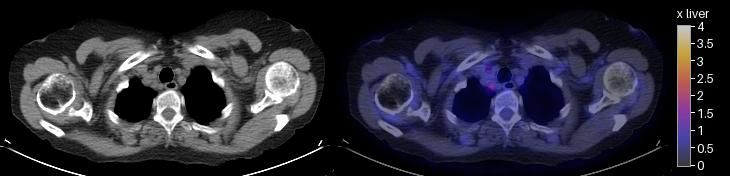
FDG PET/CT, axial slice; left: CT; right: fused PET/CT.
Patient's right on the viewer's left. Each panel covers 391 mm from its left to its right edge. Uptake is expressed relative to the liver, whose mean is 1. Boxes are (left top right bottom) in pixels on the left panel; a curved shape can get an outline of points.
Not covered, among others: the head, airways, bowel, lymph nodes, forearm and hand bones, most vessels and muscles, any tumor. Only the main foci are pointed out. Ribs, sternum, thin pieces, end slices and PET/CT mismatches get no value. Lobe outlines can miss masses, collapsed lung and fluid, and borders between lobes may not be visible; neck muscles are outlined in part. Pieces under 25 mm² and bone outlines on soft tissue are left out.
Level of the thoracic inlet.
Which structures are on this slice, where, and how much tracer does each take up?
Left upper lobe, (183 68 222 119), mean uptake 0.3 times the liver's. The right upper lobe is at (117 79 155 119). Left deep back muscles (173 125 194 142): mean uptake 0.4 times the liver's. Right deep back muscles, (142 123 165 141), mean uptake 0.3 times the liver's. Left clavicle at (191 47 214 60). Right clavicle at outline 137,53 146,54 146,56 120,73 119,69 124,62. Left humerus, (265 62 300 98), mean uptake 0.1 times the liver's. Right humerus, (37 74 75 113), mean uptake 0.1 times the liver's. Left scapula at (251 89 282 112) and (276 115 288 129). Right scapula: (65 103 91 120) and (41 120 62 135). Vertebrae (parts of two levels) at (154 91 181 133) and (183 123 190 129). Right ribs: (117 82 127 92) and (109 111 118 122). The left ribs are at (213 74 223 86) and (221 104 231 118) and (195 125 214 132).